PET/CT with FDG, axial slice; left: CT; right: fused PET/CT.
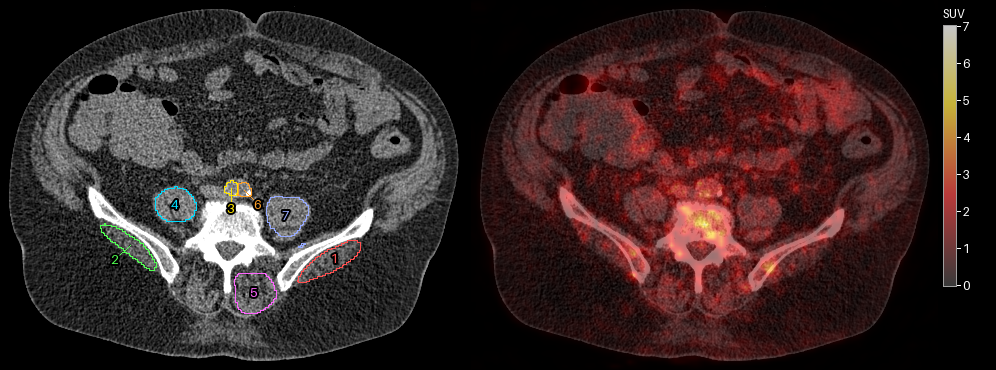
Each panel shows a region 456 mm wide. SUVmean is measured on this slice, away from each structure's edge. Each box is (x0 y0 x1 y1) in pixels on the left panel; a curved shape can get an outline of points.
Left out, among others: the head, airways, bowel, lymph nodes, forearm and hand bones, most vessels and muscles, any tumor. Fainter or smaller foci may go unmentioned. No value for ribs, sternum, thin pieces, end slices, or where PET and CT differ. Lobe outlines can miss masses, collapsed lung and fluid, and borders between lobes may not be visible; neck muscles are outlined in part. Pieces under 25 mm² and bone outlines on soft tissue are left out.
Lower abdomen, at the iliac crests.
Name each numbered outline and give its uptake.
1: left gluteus medius, SUVmean 1.0
2: right gluteus medius, SUVmean 1.2
3: right common iliac artery
4: right psoas, SUVmean 1.3
5: left deep back muscles, SUVmean 1.3
6: left common iliac artery
7: left psoas, SUVmean 1.3
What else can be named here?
Right common iliac vein: (204 186 214 195)
Right deep back muscles: (178 260 222 312); SUVmean 1.2
Left ilium: outline 367,208 373,209 373,216 363,235 318,253 300,269 289,287 280,290 277,276 290,257 342,233; SUVmean 1.9
Right ilium: outline 89,186 99,191 124,220 156,237 168,248 179,266 173,282 169,284 164,278 157,259 139,238 93,213; SUVmean 1.9
Vertebra: outline 210,202 253,208 257,213 259,236 274,251 266,255 252,253 249,256 251,261 235,264 229,271 229,292 224,292 223,268 216,261 204,258 210,249 186,245 187,240 204,227 210,215 206,205; SUVmean 3.0